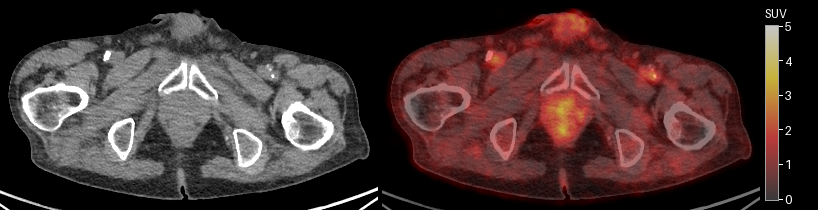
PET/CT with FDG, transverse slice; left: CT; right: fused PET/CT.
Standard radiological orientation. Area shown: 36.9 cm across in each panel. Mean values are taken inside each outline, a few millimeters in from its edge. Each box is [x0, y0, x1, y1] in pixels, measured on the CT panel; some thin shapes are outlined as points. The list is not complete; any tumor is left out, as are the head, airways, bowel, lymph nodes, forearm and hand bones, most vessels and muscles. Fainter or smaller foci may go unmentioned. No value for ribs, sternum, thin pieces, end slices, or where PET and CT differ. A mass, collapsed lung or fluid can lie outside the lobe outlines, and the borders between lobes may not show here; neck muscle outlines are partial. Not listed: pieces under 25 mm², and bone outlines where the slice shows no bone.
Pelvis.
[{"structure": "left gluteus maximus", "location": "[203, 153, 318, 182]", "uptake": "SUVmean 0.9"}, {"structure": "right gluteus maximus", "location": "[44, 136, 160, 179]", "uptake": "SUVmean 0.9"}, {"structure": "left iliopsoas", "location": "[279, 84, 299, 104]", "uptake": "SUVmean 0.8"}, {"structure": "right iliopsoas", "location": "[68, 62, 96, 83]", "uptake": "SUVmean 0.8"}, {"structure": "left ischium", "location": "[233, 129, 261, 166]", "uptake": "SUVmean 1.0"}, {"structure": "left pubic bone", "location": "[189, 63, 216, 102]", "uptake": "SUVmean 1.2"}, {"structure": "right ischium", "location": "[108, 118, 133, 159]", "uptake": "SUVmean 1.1"}, {"structure": "right pubic bone", "location": "[159, 61, 186, 94]", "uptake": "SUVmean 1.1"}, {"structure": "left femur", "location": "[282, 102, 333, 150]", "uptake": "SUVmean 0.6"}, {"structure": "right femur", "location": "[23, 83, 88, 130]", "uptake": "SUVmean 0.6"}]